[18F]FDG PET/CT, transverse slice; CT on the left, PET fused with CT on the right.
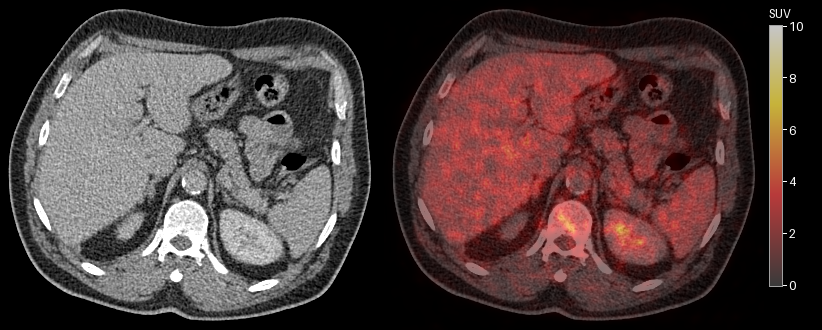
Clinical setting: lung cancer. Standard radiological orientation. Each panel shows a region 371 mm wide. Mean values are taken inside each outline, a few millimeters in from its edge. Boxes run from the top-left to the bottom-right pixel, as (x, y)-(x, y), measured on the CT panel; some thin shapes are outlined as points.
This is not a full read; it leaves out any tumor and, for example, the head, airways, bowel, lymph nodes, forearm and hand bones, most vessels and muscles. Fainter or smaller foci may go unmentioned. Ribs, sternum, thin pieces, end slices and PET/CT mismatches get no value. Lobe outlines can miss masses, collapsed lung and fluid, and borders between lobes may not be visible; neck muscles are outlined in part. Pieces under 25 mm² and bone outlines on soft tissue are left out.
The slice passes through the abdomen.
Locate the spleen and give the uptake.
At (267, 165)-(331, 258); SUVmean 2.3.
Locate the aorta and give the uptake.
At (183, 169)-(206, 193); SUVmean 1.6.
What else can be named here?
Right adrenal gland: (140, 177)-(160, 202)
Right deep back muscles: (106, 257)-(171, 295); SUVmean 1.0
Right kidney: (118, 214)-(142, 238)
Vertebrae (parts of two levels): (158, 200)-(206, 264) and (170, 269)-(180, 281); SUVmean 3.4
Right ribs: (53, 74)-(69, 98) and (40, 123)-(48, 144) and (35, 200)-(49, 230) and (143, 232)-(160, 254) and (83, 263)-(103, 275)
Portal and splenic vein: (223, 174)-(236, 191) and (134, 116)-(149, 133) and (138, 88)-(145, 98)
Left adrenal gland: (221, 189)-(236, 202)
Left kidney: (220, 209)-(282, 264); SUVmean 2.9
Inferior vena cava: (147, 152)-(176, 176); SUVmean 1.9
Stomach: (192, 76)-(243, 119); SUVmean 1.8
Left deep back muscles: (183, 262)-(242, 305); SUVmean 0.9
Pancreas: outline (212, 128) (225, 129) (233, 134) (249, 185) (262, 191) (265, 207) (249, 207) (235, 196) (237, 189) (230, 181) (230, 174) (224, 171) (224, 160) (207, 141); SUVmean 1.9
Left ribs: (337, 102)-(345, 118) and (332, 142)-(339, 164) and (317, 216)-(336, 247) and (203, 242)-(227, 272) and (249, 280)-(276, 290)
Liver: (38, 51)-(231, 245); SUVmean 2.4
Increased uptake in or close to the left kidney lies at (227, 222)-(245, 244) and (246, 238)-(259, 245); highest among them: peak SUV 6.5 in this picture.